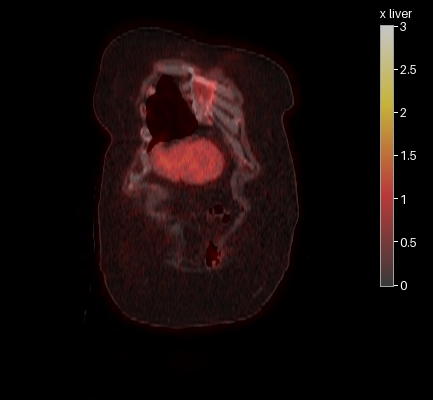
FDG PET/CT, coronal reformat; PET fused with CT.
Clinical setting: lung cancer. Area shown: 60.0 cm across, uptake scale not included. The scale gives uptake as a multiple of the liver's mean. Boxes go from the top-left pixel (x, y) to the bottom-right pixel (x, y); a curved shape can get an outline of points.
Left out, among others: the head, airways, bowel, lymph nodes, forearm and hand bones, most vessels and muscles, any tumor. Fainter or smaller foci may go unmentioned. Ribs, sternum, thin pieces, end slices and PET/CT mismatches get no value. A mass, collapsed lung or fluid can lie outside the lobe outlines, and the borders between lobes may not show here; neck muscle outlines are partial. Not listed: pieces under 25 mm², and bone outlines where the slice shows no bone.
The plane lies in the front part of the trunk.
Anatomy and uptake:
- Liver: (150, 141) to (222, 183); here 1.0 times the whole liver's mean
- Right middle lobe: (147, 100) to (196, 146); mean uptake 0.2 times the liver's
- Right upper lobe: (150, 78) to (179, 99)
- Sternum: (190, 69) to (214, 124)